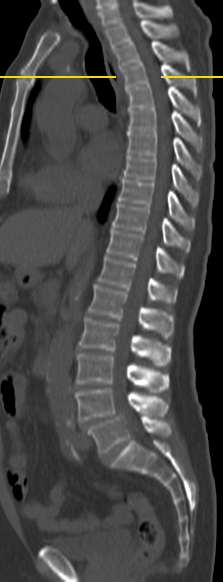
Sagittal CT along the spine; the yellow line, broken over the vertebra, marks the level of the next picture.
The line crosses the T4 vertebral body.
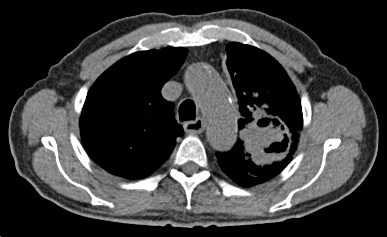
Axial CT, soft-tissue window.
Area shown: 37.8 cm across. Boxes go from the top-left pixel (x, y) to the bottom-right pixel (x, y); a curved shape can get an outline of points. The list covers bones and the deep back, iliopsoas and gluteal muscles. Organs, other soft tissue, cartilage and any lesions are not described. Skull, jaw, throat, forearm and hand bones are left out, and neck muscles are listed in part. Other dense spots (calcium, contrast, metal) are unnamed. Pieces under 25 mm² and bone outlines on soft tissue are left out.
[{"structure": "T4", "location": "(176, 136) to (206, 166) and outline (171, 172) (181, 173) (187, 178) (199, 173) (209, 173) (190, 192) (189, 208) (187, 192) (182, 184) (171, 175)"}, {"structure": "left rib 2", "location": "(243, 36) to (259, 48)"}, {"structure": "left rib 3", "location": "(302, 96) to (310, 126)"}, {"structure": "left rib 4", "location": "(282, 155) to (301, 180)"}, {"structure": "left rib 5", "location": "(218, 181) to (248, 195)"}, {"structure": "right rib 2", "location": "(128, 41) to (144, 54)"}, {"structure": "right rib 3", "location": "(76, 89) to (85, 112)"}, {"structure": "right rib 4", "location": "(71, 136) to (90, 171)"}, {"structure": "right rib 5", "location": "(128, 176) to (161, 189)"}, {"structure": "sternum", "location": "(171, 26) to (211, 46)"}, {"structure": "left scapula", "location": "outline (328, 139) (338, 139) (339, 144) (327, 152) (318, 176) (292, 195) (289, 206) (271, 210) (273, 205) (284, 200) (291, 192) (305, 185) (316, 175) (322, 163) (324, 143)"}, {"structure": "right scapula", "location": "outline (48, 136) (56, 143) (58, 160) (66, 175) (72, 181) (87, 188) (96, 197) (112, 205) (92, 203) (86, 190) (64, 176) (58, 167) (54, 152) (42, 142) (42, 138)"}, {"structure": "left paraspinal muscles", "location": "(194, 184) to (224, 208)"}, {"structure": "right paraspinal muscles", "location": "(156, 182) to (184, 205)"}]